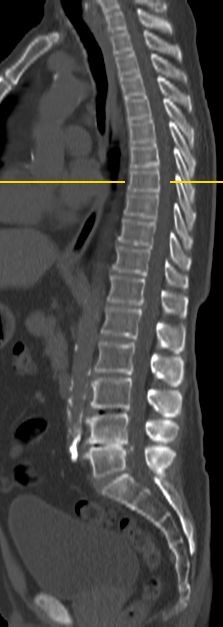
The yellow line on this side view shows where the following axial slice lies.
The line crosses the T8 vertebral body.
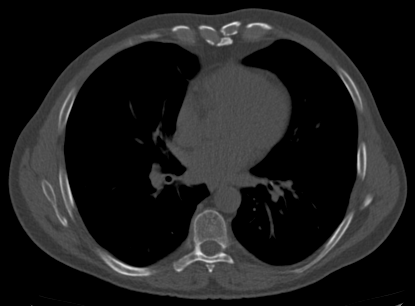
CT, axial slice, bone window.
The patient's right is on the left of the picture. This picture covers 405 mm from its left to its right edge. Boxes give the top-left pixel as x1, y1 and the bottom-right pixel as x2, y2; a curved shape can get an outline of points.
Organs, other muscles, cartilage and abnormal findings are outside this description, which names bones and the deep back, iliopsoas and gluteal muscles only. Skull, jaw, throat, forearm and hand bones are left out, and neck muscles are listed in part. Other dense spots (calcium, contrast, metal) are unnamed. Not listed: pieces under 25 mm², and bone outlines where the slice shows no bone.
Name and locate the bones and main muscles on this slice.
The part of T7 is at x1=206 y1=264 x2=213 y2=270. T8 vertebra: x1=174 y1=210 x2=233 y2=270. Left 6th rib: outline 338,68 350,77 356,87 362,110 358,109 354,103 345,82 341,80. Left 7th rib: x1=357 y1=144 x2=365 y2=180. Left 8th rib: outline 351,213 353,213 350,221 336,243 307,269 294,272 310,264 320,255 341,222. Right 6th rib at x1=58 y1=90 x2=74 y2=132. Right 7th rib at x1=60 y1=170 x2=73 y2=220. Right 8th rib: outline 98,251 129,267 150,268 156,272 148,275 127,275 118,272 106,263. Sternum at x1=207 y1=29 x2=231 y2=45. Left scapula at x1=363 y1=194 x2=371 y2=206. The right scapula is at outline 43,180 52,187 58,211 66,220 66,225 61,223 52,204 43,192. Left deep back muscles at x1=215 y1=265 x2=263 y2=284. Right deep back muscles: x1=161 y1=264 x2=205 y2=284.